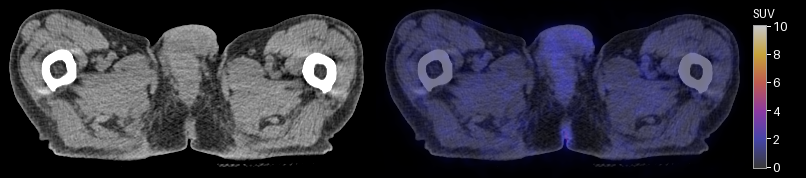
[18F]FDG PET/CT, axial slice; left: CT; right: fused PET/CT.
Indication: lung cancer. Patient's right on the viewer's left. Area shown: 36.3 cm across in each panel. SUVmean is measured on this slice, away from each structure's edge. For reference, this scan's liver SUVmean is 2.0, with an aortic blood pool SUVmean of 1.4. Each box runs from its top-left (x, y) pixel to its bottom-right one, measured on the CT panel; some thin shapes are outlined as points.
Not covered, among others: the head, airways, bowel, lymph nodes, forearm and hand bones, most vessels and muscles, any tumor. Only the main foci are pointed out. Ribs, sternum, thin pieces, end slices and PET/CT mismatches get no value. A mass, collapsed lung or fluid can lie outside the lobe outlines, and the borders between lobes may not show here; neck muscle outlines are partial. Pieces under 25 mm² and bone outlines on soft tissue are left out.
Level of the upper thighs, below the pelvic bones.
The left gluteus maximus is at (275, 102) to (328, 143), mean SUV 0.7. Right gluteus maximus, (49, 102) to (118, 146), mean SUV 0.9. Left femur (302, 52) to (336, 92): mean SUV 0.5. The right femur is at (42, 49) to (75, 90), mean SUV 0.7.